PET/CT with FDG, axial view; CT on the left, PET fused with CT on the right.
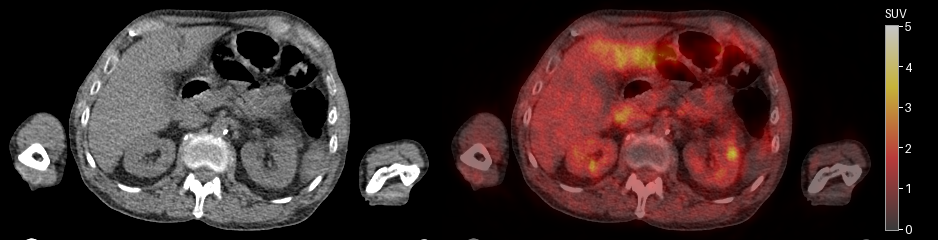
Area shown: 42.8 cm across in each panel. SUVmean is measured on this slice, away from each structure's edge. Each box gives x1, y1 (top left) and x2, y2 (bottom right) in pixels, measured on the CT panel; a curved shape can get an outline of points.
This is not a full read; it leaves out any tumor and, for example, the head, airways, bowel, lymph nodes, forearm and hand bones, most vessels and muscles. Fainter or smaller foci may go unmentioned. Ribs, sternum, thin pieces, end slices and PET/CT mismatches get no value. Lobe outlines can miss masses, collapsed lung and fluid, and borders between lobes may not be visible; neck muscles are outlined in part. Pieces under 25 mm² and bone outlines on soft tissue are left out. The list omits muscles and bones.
Abdomen.
Gallbladder: x1=164 y1=72 x2=173 y2=92. Left kidney x1=241 y1=138 x2=296 y2=188: SUVmean 1.7. The right kidney is at x1=124 y1=133 x2=175 y2=177, SUVmean 1.8. Liver, x1=88 y1=25 x2=227 y2=171, SUVmean 1.5. The pancreas is at x1=188 y1=89 x2=230 y2=111, SUVmean 1.4. The spleen is at x1=302 y1=145 x2=323 y2=178. Stomach, x1=231 y1=30 x2=281 y2=71, SUVmean 0.9. The aorta is at x1=211 y1=119 x2=227 y2=135, SUVmean 1.1. Inferior vena cava x1=184 y1=112 x2=206 y2=126: SUVmean 1.7.